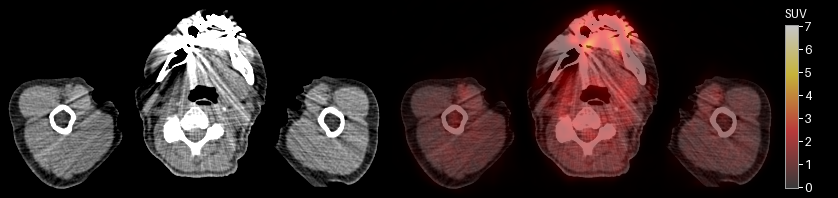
FDG PET/CT, axial view; CT on the left, PET fused with CT on the right.
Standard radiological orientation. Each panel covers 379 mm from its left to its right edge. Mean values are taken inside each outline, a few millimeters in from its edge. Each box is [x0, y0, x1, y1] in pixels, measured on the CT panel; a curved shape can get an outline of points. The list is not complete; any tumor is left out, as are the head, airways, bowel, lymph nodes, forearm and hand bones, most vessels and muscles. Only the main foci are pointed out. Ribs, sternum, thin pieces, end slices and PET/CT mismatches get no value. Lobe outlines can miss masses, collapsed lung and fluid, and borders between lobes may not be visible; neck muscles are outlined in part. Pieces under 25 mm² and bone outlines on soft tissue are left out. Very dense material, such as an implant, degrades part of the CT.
Level of the middle cervical spine.
[{"structure": "left humerus", "location": "[319, 107, 344, 137]", "uptake": "SUVmean 1.0"}, {"structure": "right humerus", "location": "[50, 105, 75, 134]", "uptake": "SUVmean 1.2"}, {"structure": "cervical vertebrae (parts of two levels)", "location": "[183, 107, 205, 123] and outline 171,118 176,118 179,123 187,121 190,128 183,128 180,123 179,129 191,143 201,141 214,124 221,127 222,134 206,140 199,147 199,154 193,154 184,140 168,142 165,139 163,126 and [200, 120, 207, 128]"}]
A focus of increased uptake lies at the level of the middle of the neck, over 4 cm in front of the spine, near the midline, at [192, 41, 200, 48]; peak SUV 4.0 in this picture.